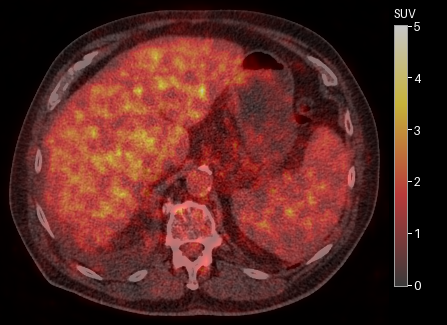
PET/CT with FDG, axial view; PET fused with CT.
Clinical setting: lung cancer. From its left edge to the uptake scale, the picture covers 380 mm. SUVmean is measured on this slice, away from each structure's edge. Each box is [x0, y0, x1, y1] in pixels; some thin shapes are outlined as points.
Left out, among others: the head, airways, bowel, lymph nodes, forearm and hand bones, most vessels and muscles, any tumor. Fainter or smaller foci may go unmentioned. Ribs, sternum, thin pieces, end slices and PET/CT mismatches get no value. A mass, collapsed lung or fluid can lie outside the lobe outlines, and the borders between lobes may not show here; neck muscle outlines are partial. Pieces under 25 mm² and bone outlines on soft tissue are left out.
Abdomen.
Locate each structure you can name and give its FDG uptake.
| Structure | Location | Uptake |
|---|---|---|
| right adrenal | [141, 175, 153, 195] | - |
| liver | [44, 36, 243, 246] | mean SUV 2.0 |
| spleen | [230, 129, 346, 260] | mean SUV 1.5 |
| stomach with its contents | [229, 50, 296, 166] | mean SUV 0.9 |
| aorta | [186, 169, 211, 195] | mean SUV 1.7 |
| IVC | [146, 157, 171, 172] | mean SUV 1.9 |
| left paraspinal muscles | [200, 263, 276, 298] | mean SUV 0.5 |
| right paraspinal muscles | [120, 266, 185, 297] | mean SUV 0.7 |
| vertebrae (parts of two levels) | [167, 201, 217, 268] and [176, 257, 207, 288] | mean SUV 1.4 |
| right ribs | [47, 84, 59, 109] and [35, 150, 40, 172] and [37, 206, 54, 237] and [78, 267, 102, 278] and [129, 270, 146, 280] | - |
| left ribs | [344, 112, 351, 135] and [349, 167, 354, 188] and [306, 246, 331, 263] and [243, 269, 266, 278] | - |